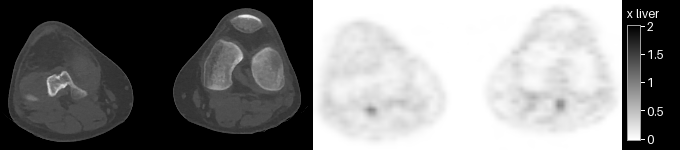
FDG PET/CT, axial slice (bone window); CT on the left, PET in inverted gray scale on the right.
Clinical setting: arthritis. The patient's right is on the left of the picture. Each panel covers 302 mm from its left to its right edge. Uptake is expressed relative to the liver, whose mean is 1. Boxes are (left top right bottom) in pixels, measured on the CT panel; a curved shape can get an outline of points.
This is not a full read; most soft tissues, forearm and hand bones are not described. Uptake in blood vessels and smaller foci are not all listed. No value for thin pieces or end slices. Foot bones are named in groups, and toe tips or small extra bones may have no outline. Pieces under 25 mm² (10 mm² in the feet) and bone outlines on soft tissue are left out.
Level of the knees.
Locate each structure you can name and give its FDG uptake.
Outlined structures:
Left femur: (204 37 285 92); mean uptake 0.1 times the liver's
Right femur: (74 54 94 76)
Left patella: (230 13 263 32); mean uptake 0.1 times the liver's
Right tibia: (23 68 90 102); mean uptake 0.1 times the liver's